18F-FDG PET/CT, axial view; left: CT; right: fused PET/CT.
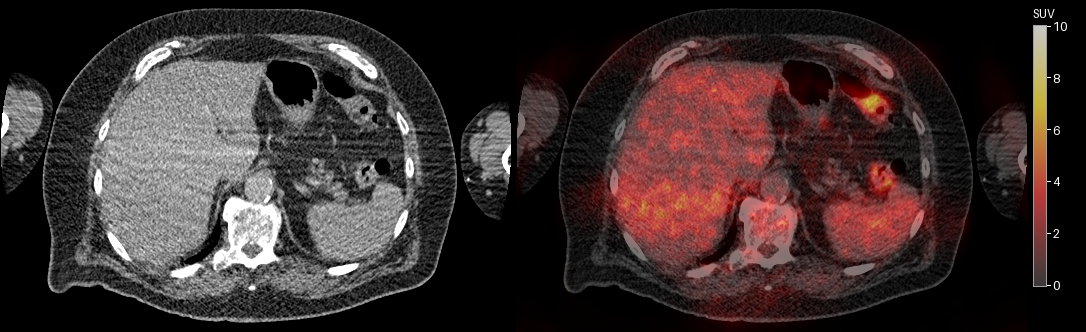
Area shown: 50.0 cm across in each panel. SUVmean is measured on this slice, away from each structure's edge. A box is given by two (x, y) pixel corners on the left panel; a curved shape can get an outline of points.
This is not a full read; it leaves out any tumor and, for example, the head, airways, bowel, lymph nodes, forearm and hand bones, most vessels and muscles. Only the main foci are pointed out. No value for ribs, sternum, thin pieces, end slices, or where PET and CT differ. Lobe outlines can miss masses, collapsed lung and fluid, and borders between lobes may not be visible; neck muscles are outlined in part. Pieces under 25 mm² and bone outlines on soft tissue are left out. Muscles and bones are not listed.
Abdomen.
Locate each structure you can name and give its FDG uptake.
Anatomy and uptake:
Liver: (101, 60)-(265, 262); mean SUV 2.3 away from the foci
Lower lobe of the right lung: (186, 230)-(219, 263)
Pancreas: (332, 183)-(347, 199) and (326, 173)-(331, 180)
Spleen: (306, 181)-(402, 259); mean SUV 2.6
Stomach with its contents: (264, 58)-(319, 134); mean SUV 0.7
Aorta: (244, 172)-(273, 202); mean SUV 1.5
IVC: (218, 164)-(230, 177)
Portal or splenic vein: (308, 178)-(322, 186) and (204, 107)-(211, 116)
A focus of increased uptake lies in the lower chest or upper abdomen, left of the midline, at (342, 92)-(368, 113); SUV up to 7.3 here. Focal uptake in the liver, at (120, 198)-(132, 216): SUV up to 5.6 here. A focus of increased uptake lies in the liver, at (156, 193)-(174, 210); SUV up to 5.3 here. Focal uptake in the liver, at (175, 189)-(206, 218): SUV up to 5.2 here. A focus of increased uptake lies in the liver, at (138, 203)-(152, 228); SUV up to 5.2 here. There is a focus of increased uptake in the liver (SUV up to 4.9 here), at (145, 183)-(154, 192).
There is increased uptake at (363, 178)-(376, 191) (SUV up to 5.4 here).